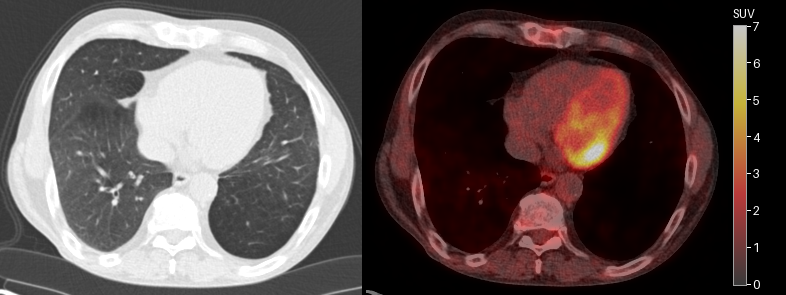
FDG PET/CT, axial slice (lung window); left: CT; right: fused PET/CT.
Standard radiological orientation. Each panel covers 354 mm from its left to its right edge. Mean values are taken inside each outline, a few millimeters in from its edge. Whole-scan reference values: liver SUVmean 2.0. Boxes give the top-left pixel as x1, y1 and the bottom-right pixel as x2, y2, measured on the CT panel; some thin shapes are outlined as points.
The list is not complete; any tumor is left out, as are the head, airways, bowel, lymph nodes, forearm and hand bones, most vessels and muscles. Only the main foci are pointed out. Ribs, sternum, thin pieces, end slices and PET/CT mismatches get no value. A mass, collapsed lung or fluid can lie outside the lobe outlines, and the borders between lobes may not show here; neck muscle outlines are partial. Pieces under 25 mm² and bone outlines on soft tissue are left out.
The slice passes through the chest.
Anatomy and uptake:
Left lower lobe: x1=207 y1=134 x2=316 y2=259; SUVmean about 0.2, well below the liver
Right lower lobe: x1=49 y1=103 x2=171 y2=252; SUVmean about 0.5, well below the liver
Right middle lobe: x1=49 y1=39 x2=188 y2=141; SUVmean about 0.3, well below the liver
Left upper lobe: outline 226,52 256,55 282,66 290,72 294,81 307,94 316,123 317,150 319,151 317,176 317,157 307,145 294,139 286,139 279,133 261,135 264,125 272,115 272,106 266,87 266,74 259,68; SUVmean about 0.4, well below the liver
Myocardium: outline 238,69 253,69 262,77 266,88 265,111 245,153 230,164 215,167 207,164 203,157 225,154 241,141 260,104 257,79 248,75 235,79 213,118 197,132 191,144 187,126 215,89; SUVmean about 3.4, above the liver
Left atrium: x1=187 y1=148 x2=199 y2=158
Right atrium: x1=138 y1=97 x2=182 y2=158; SUVmean about 1.3, below the liver
Left ventricle: x1=192 y1=76 x2=259 y2=156; SUVmean about 3.0, above the liver
Right ventricle: x1=157 y1=62 x2=237 y2=128; SUVmean about 1.3, below the liver
Aorta: x1=189 y1=172 x2=216 y2=201; SUVmean about 1.2, below the liver
Inferior vena cava: outline 143,136 145,136 151,151 158,159 166,159 171,153 171,148 173,149 173,159 163,162 144,155 138,145
Left deep back muscles: x1=178 y1=253 x2=225 y2=278; SUVmean about 0.9
Right deep back muscles: x1=126 y1=251 x2=166 y2=275; SUVmean about 1.0
Sternum: x1=164 y1=26 x2=197 y2=47
Vertebrae (parts of three levels): x1=152 y1=194 x2=197 y2=230 and x1=183 y1=237 x2=193 y2=241 and x1=154 y1=239 x2=194 y2=255 and x1=171 y1=259 x2=174 y2=272; SUVmean about 1.8
Right ribs: x1=43 y1=59 x2=62 y2=104 and x1=47 y1=171 x2=59 y2=215 and x1=147 y1=225 x2=154 y2=240 and x1=64 y1=233 x2=83 y2=258 and x1=101 y1=254 x2=120 y2=265
Left ribs: x1=308 y1=83 x2=323 y2=124 and x1=318 y1=156 x2=330 y2=187 and x1=297 y1=209 x2=317 y2=245 and x1=194 y1=227 x2=220 y2=257 and x1=240 y1=257 x2=283 y2=275